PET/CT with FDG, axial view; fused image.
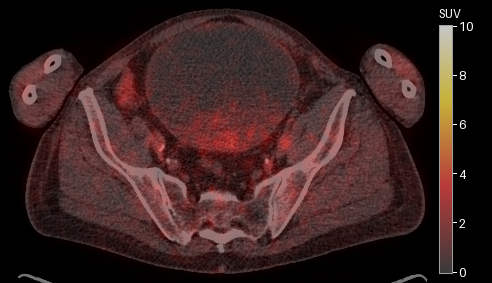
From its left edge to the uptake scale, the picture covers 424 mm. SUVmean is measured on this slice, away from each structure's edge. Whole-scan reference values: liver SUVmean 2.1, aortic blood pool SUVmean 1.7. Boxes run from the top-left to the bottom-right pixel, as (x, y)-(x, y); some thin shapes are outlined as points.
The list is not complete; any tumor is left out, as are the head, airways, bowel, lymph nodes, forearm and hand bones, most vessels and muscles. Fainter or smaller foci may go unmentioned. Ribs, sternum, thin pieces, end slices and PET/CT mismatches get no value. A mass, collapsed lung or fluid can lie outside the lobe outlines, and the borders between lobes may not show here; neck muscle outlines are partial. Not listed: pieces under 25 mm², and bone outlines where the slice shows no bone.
Pelvis.
On this slice:
- Bladder: (145, 22)-(298, 152); SUV up to 4.0 here
- Left iliac artery: (282, 125)-(288, 137)
- Left iliac vein: (274, 138)-(285, 158)
- Right iliac vein: (152, 136)-(164, 150)
- Left paraspinal muscles: (231, 241)-(255, 255); mean SUV 0.8
- Right paraspinal muscles: (186, 238)-(213, 255); mean SUV 1.1
- Left gluteus maximus: outline (382, 191) (388, 194) (387, 203) (373, 214) (306, 238) (288, 249) (279, 252) (271, 249) (303, 222) (352, 207); mean SUV 0.8
- Right gluteus maximus: outline (62, 198) (133, 219) (162, 236) (168, 249) (156, 249) (122, 230) (71, 214) (60, 203); mean SUV 0.9
- Left gluteus medius: (302, 122)-(385, 212); mean SUV 1.1
- Right gluteus medius: (59, 128)-(141, 214); mean SUV 0.8
- Left gluteus minimus: outline (353, 104) (361, 105) (368, 114) (358, 147) (341, 166) (319, 175) (320, 168) (336, 155) (345, 141) (348, 111); mean SUV 1.1
- Right gluteus minimus: outline (75, 110) (82, 111) (94, 149) (119, 177) (95, 167) (83, 157) (72, 121); mean SUV 1.1
- Left iliopsoas muscle: (285, 87)-(342, 161); mean SUV 1.0
- Right iliopsoas muscle: (102, 102)-(151, 164); mean SUV 1.0
- Left iliac bone: outline (346, 90) (355, 93) (348, 101) (338, 150) (313, 174) (293, 214) (281, 232) (272, 237) (269, 215) (279, 189) (280, 171) (301, 161) (316, 147) (329, 116); mean SUV 1.5
- Right iliac bone: outline (86, 88) (91, 88) (96, 99) (113, 149) (137, 167) (155, 168) (156, 180) (164, 193) (178, 241) (163, 234) (131, 182) (95, 147) (88, 116) (79, 98) (80, 91); mean SUV 1.4
- Sacrum: (159, 173)-(279, 252); mean SUV 1.2